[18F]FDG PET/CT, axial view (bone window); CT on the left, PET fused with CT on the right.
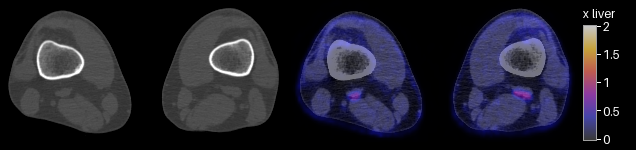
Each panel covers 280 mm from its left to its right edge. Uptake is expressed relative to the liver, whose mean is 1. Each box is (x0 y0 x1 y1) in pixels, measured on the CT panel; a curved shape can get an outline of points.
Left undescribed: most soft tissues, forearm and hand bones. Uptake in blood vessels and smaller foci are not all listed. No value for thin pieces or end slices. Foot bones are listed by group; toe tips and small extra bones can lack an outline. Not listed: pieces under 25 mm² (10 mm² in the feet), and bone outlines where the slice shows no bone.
Thighs.
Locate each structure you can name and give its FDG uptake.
[{"structure": "left femur", "location": "(208 38 254 77)", "uptake": "mean uptake 0.1 times the liver's"}, {"structure": "right femur", "location": "(36 40 84 80)", "uptake": "mean uptake 0.1 times the liver's"}]